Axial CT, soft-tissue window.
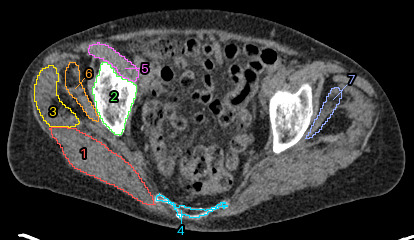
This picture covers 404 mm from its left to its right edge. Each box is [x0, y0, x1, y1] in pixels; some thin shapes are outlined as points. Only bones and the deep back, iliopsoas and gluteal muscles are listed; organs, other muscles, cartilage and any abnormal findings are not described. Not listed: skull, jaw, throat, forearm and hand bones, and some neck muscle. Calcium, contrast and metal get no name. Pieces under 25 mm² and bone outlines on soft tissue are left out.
Pelvis.
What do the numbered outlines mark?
1: right gluteus maximus
2: right iliac bone and acetabulum
3: right gluteus medius
4: coccyx or lowest sacrum
5: right iliopsoas muscle
6: right gluteus minimus
7: left gluteus minimus
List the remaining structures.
Left iliac bone and acetabulum: [269, 84, 312, 152]
Left gluteus maximus: [236, 147, 355, 209]
Left gluteus medius: [319, 93, 370, 146]
Left iliopsoas muscle: [279, 64, 329, 89]